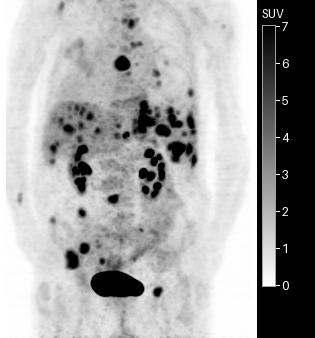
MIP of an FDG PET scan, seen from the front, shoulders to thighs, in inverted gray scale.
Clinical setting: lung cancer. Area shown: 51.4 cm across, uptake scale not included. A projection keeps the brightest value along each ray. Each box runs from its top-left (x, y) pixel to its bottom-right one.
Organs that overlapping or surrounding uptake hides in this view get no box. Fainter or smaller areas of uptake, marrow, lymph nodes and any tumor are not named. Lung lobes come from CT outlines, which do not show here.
[{"structure": "liver", "location": "(41, 98) to (138, 174)", "uptake": "projected value about SUV 3.0"}, {"structure": "right kidney", "location": "(63, 139) to (94, 200)", "uptake": "peak above SUV 7, the top of the scale"}, {"structure": "left kidney", "location": "(137, 142) to (170, 204)", "uptake": "peak above SUV 7, the top of the scale"}]
Focal uptake in the chest, near the midline, at (112, 54) to (131, 71): peak above SUV 7, the top of the scale. Increased uptake in the lower chest or upper abdomen, left of the midline covers (130, 99) to (159, 139) (peak above SUV 7, the top of the scale). Focal uptake in the lower chest or upper abdomen, left of the midline, at (165, 114) to (183, 128): peak above SUV 7, the top of the scale. There is a focus of increased uptake over the spine (peak above SUV 7, the top of the scale), at (106, 193) to (119, 204). There is a focus of increased uptake over the right hip bone (peak above SUV 7, the top of the scale), at (77, 241) to (90, 255). A focus of increased uptake lies over the right hip bone, at (64, 248) to (79, 269); peak above SUV 7, the top of the scale.
Further increased uptake at (153, 123) to (171, 138) (peak above SUV 7, the top of the scale) lies outside the named organs, though on this projection it may overlap them. There is also increased uptake at (90, 259) to (144, 297), (171, 139) to (186, 157), (183, 140) to (194, 156), (189, 152) to (197, 167) and (188, 128) to (196, 135) on this projection (brightest of these: peak above SUV 7, the top of the scale).